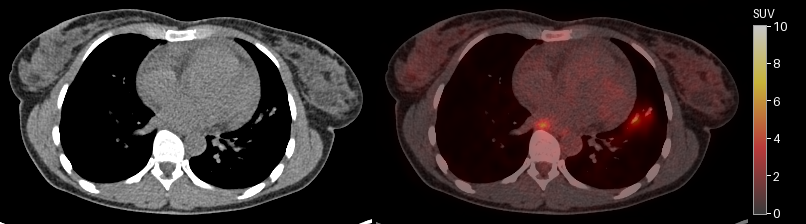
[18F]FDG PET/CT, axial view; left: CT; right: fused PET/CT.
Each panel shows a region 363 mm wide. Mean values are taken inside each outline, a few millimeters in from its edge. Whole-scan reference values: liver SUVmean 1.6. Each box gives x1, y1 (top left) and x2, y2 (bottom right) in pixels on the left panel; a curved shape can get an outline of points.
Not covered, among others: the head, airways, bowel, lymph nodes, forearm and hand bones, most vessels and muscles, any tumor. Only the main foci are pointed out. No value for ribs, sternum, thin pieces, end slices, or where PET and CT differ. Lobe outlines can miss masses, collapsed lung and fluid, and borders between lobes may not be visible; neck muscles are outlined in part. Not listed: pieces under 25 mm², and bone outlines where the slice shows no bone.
Chest.
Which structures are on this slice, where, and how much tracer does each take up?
Left lower lobe, x1=190 y1=127 x2=289 y2=187, SUVmean 0.7, below the liver. The right lower lobe is at x1=59 y1=85 x2=154 y2=181, SUVmean 0.5, well below the liver. Right middle lobe x1=71 y1=35 x2=158 y2=104: SUVmean 0.5, well below the liver. Left upper lobe outline 238,39 249,42 276,67 286,93 289,129 251,131 273,121 278,106 266,107 252,120 261,100 261,76 255,61 and x1=244 y1=123 x2=250 y2=129: SUVmean 0.4, well below the liver. Myocardium outline 236,64 243,65 255,76 258,94 252,111 241,120 231,121 224,112 235,109 244,101 247,84 241,77 218,81 204,78 204,75: SUVmean 1.2, below the liver. The left atrium is at x1=158 y1=98 x2=223 y2=128, SUVmean 1.1, below the liver. Right atrium, x1=138 y1=53 x2=180 y2=103, SUVmean 1.1, below the liver. The left ventricle is at x1=196 y1=78 x2=246 y2=111, SUVmean 1.3, below the liver. The right ventricle is at x1=168 y1=44 x2=238 y2=74, SUVmean 1.1, below the liver. Aorta, x1=185 y1=135 x2=206 y2=155, SUVmean 1.4, similar to the liver. The left deep back muscles are at x1=171 y1=181 x2=215 y2=205, SUVmean 0.5. The right deep back muscles are at x1=124 y1=178 x2=163 y2=203, SUVmean 0.6. Sternum: x1=165 y1=30 x2=195 y2=41. Vertebrae (parts of two levels): x1=154 y1=132 x2=182 y2=159 and x1=153 y1=164 x2=161 y2=174 and x1=172 y1=166 x2=181 y2=176 and x1=154 y1=175 x2=176 y2=188. Right ribs at x1=82 y1=36 x2=107 y2=60 and x1=58 y1=85 x2=67 y2=108 and x1=53 y1=127 x2=60 y2=144 and x1=61 y1=155 x2=70 y2=172 and x1=126 y1=158 x2=153 y2=182 and x1=81 y1=181 x2=98 y2=192. Left ribs: x1=256 y1=45 x2=278 y2=68 and x1=288 y1=95 x2=295 y2=118 and x1=285 y1=139 x2=294 y2=157 and x1=182 y1=160 x2=207 y2=187 and x1=270 y1=165 x2=281 y2=181 and x1=238 y1=184 x2=263 y2=198.
There is a focus of increased uptake in the chest, near the midline, next to the left atrium and the spine (peak SUV 5.4 in this picture), at x1=159 y1=122 x2=173 y2=132. Focal uptake in the left lung field, in or next to the left upper lobe, at x1=251 y1=110 x2=276 y2=131: peak SUV 4.8 in this picture. At the edge of a vertebra, degenerative change or muscle can take up FDG; infection, inflammation or a tumor can look the same.